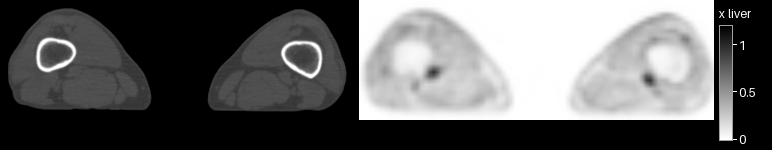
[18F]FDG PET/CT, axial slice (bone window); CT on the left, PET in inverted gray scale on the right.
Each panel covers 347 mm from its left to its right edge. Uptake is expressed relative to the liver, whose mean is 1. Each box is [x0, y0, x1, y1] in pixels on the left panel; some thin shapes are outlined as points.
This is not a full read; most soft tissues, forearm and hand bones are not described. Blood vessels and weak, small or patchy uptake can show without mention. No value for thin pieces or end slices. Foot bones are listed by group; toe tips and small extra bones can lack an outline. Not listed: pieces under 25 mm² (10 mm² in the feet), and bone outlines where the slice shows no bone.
Thighs.
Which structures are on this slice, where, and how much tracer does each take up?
| Structure | Location | Uptake |
|---|---|---|
| left femur | [280, 40, 322, 78] | about 0.1 x liver |
| right femur | [35, 37, 76, 72] | about 0.1 x liver |